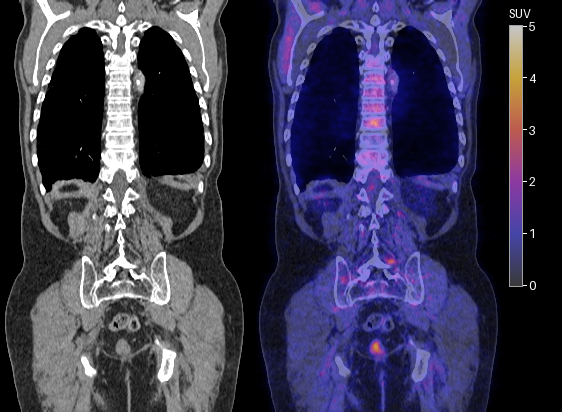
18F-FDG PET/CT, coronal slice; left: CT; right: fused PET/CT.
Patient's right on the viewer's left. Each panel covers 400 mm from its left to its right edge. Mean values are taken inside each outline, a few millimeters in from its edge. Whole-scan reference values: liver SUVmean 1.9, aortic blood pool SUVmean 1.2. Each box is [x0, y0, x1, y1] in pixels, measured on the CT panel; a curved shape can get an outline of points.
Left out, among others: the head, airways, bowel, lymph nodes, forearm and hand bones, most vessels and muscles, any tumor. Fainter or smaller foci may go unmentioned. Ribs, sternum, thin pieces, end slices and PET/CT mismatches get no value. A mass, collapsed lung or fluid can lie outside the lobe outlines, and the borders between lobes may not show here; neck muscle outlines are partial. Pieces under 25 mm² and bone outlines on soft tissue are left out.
The plane lies in the back part of the trunk.
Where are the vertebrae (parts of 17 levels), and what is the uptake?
At [119, 2, 123, 12] and [117, 15, 125, 25] and [101, 21, 118, 35] and [123, 21, 141, 35] and [110, 36, 116, 50] and [125, 36, 130, 55] and [108, 56, 130, 70] and [108, 71, 130, 85] and [107, 86, 130, 98] and [107, 101, 130, 115] and [105, 116, 132, 130] and [105, 133, 132, 147] and [105, 150, 132, 168] and [105, 169, 116, 183] and [123, 169, 132, 183] and [103, 187, 113, 199] and [122, 187, 138, 216] and [103, 204, 109, 216] and [128, 204, 133, 212] and [110, 206, 115, 216] and [93, 213, 95, 218] and [115, 213, 124, 229] and [105, 223, 108, 229] and [117, 230, 123, 242] and [119, 245, 123, 257] and outline 119,257 124,258 127,262 132,264 133,267 123,267 122,265 115,263 108,272 105,272 106,266 111,264; SUVmean 1.6.
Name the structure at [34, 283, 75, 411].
Right gluteus maximus, SUVmean 0.6.
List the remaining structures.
Right deep back muscles: [84, 221, 115, 267] and [99, 0, 118, 21]; SUVmean 0.8
Left scapula: outline 193,9 196,9 198,33 203,49 203,65 208,77 206,91 204,86 207,79 202,68 202,49 199,37 193,26 182,20 176,12 189,13; SUVmean 0.6
Left hip bone: [155, 339, 158, 344]
Left gluteus medius: [166, 255, 192, 308]; SUVmean 0.9
Right lower lobe: [37, 73, 104, 188]; SUVmean 0.5, well below the liver
Sacrum: [93, 270, 154, 304]; SUVmean 1.1
Left upper lobe: [139, 28, 181, 53]; SUVmean 0.3, well below the liver
Left deep back muscles: [126, 208, 162, 261] and [125, 0, 141, 21]; SUVmean 1.1
Right ischium: [81, 356, 95, 375]
Left ischium: [157, 348, 175, 381]; SUVmean 0.6
Right ribs: [86, 21, 101, 29] and [63, 26, 76, 36] and [101, 36, 108, 42] and [54, 43, 61, 51] and [105, 51, 110, 59] and [46, 60, 53, 68] and [106, 67, 107, 72] and [42, 75, 49, 85] and [37, 92, 43, 102] and [34, 110, 39, 121] and [30, 129, 34, 141] and [32, 155, 36, 166] and [99, 169, 102, 181] and [40, 184, 44, 194]
Left ilium: [150, 251, 169, 304]; SUVmean 1.0
Aorta: [136, 71, 144, 95]
Left ribs: [139, 22, 149, 31] and [169, 32, 181, 42] and [131, 37, 138, 46] and [183, 51, 190, 61] and [131, 51, 134, 59] and [190, 67, 196, 76] and [194, 82, 200, 93] and [199, 97, 205, 109] and [202, 114, 208, 124] and [205, 133, 210, 145] and [204, 155, 209, 166] and [136, 170, 137, 175] and [199, 182, 202, 190]
Right scapula: outline 37,0 46,0 54,15 65,11 69,11 69,14 60,20 54,21 42,37 37,58 36,83 34,83 33,75 37,49 47,23; SUVmean 0.6
Right ilium: [80, 257, 96, 308]; SUVmean 1.2
Left gluteus maximus: [178, 287, 222, 411]; SUVmean 0.6
Left lower lobe: [138, 47, 202, 175]; SUVmean 0.4, well below the liver
Right upper lobe: [49, 28, 104, 87]; SUVmean 0.4, well below the liver
Right gluteus medius: [61, 258, 80, 306]; SUVmean 0.8